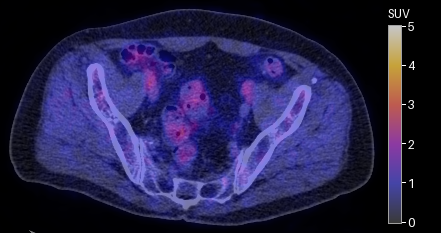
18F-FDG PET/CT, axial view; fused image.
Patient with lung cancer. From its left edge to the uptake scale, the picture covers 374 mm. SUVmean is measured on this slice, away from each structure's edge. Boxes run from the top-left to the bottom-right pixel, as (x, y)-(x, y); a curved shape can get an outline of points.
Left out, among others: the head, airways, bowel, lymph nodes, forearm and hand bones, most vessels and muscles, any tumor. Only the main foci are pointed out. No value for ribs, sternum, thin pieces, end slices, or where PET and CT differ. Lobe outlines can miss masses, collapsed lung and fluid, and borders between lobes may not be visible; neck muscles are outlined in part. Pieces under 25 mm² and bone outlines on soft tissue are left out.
The slice passes through the pelvis.
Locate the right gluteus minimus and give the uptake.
Outline (74, 63) (82, 66) (86, 97) (105, 126) (105, 134) (89, 122) (75, 102) (71, 85); SUVmean about 0.9.
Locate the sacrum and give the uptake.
Outline (140, 141) (157, 169) (154, 180) (160, 191) (168, 194) (174, 190) (174, 178) (182, 178) (203, 183) (199, 193) (204, 198) (213, 198) (220, 191) (223, 185) (217, 181) (234, 168) (235, 160) (242, 152) (234, 181) (236, 191) (223, 202) (200, 199) (187, 208) (165, 194) (146, 193) (140, 184) (143, 165); SUVmean about 0.8.
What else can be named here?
Right iliopsoas: (90, 49)-(145, 113); SUVmean about 0.9
Left external iliac vein: (240, 100)-(250, 116)
Right gluteus maximus: outline (41, 135) (102, 161) (136, 186) (143, 197) (142, 202) (126, 199) (96, 182) (44, 164) (38, 156); SUVmean about 0.7
Right ilium: outline (94, 63) (102, 68) (106, 91) (130, 124) (139, 143) (140, 170) (133, 179) (124, 170) (109, 129) (89, 99) (87, 68); SUVmean about 1.1
Right iliac vein: (148, 81)-(157, 99)
Left iliac artery: (243, 80)-(253, 93)
Left gluteus minimus: outline (320, 88) (330, 89) (333, 93) (316, 127) (293, 144) (278, 148) (280, 141) (305, 119) (312, 95); SUVmean about 0.8
Left gluteus medius: (271, 92)-(348, 170); SUVmean about 0.9
Right gluteus medius: (43, 68)-(111, 156); SUVmean about 1.0
Right external iliac artery: (143, 69)-(153, 80)
Left iliopsoas: (248, 69)-(311, 127); SUVmean about 0.8
Left ilium: outline (303, 84) (310, 86) (310, 97) (299, 125) (274, 146) (250, 185) (238, 193) (237, 174) (244, 152) (283, 113) (295, 89); SUVmean about 1.1
Left gluteus maximus: (237, 165)-(336, 207); SUVmean about 0.7